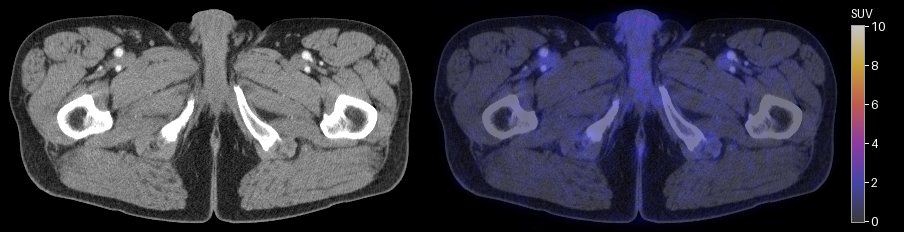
18F-FDG PET/CT, transverse slice; CT on the left, PET fused with CT on the right.
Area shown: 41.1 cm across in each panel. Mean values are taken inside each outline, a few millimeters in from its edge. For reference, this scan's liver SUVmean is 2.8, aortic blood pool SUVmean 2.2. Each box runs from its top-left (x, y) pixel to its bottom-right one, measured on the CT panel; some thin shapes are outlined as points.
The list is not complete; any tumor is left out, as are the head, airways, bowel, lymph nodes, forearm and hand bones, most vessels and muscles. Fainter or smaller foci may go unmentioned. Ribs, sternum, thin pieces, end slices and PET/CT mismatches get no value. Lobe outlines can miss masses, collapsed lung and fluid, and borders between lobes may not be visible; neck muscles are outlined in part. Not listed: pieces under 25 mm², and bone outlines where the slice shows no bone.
Pelvis.
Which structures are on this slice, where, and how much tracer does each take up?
Left gluteus maximus (243, 148) to (376, 207): mean SUV 0.6. The right gluteus maximus is at (60, 149) to (182, 205), mean SUV 0.6. Left iliopsoas muscle: (321, 80) to (334, 95). Right iliopsoas muscle at (94, 85) to (102, 96). The left ischiopubic ramus and ischium are at outline (237, 85) (248, 108) (279, 136) (280, 139) (267, 150) (261, 147) (241, 116) (234, 90), mean SUV 1.1. Right ischiopubic ramus and ischium at outline (191, 99) (193, 110) (190, 116) (177, 132) (174, 141) (166, 141) (161, 135) (161, 129) (177, 119). Left femur (321, 94) to (377, 139): mean SUV 0.5. Right femur, (57, 94) to (112, 138), mean SUV 0.6.